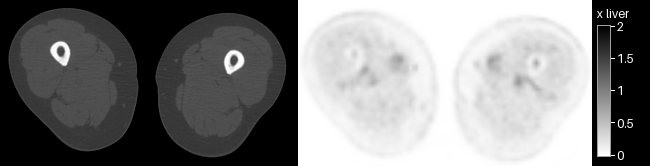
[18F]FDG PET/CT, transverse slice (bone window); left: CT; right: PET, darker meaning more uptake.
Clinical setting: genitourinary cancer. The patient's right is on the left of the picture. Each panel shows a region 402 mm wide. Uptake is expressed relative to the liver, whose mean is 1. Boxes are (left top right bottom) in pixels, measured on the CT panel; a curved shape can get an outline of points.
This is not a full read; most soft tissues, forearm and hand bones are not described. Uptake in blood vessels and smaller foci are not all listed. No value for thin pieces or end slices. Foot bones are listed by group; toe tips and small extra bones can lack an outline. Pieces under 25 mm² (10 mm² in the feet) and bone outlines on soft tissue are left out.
Thighs.
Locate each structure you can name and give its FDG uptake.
The left femur is at (223 49 244 74), mean uptake 0.3 times the liver's. Right femur, (50 40 70 66), mean uptake 0.2 times the liver's.